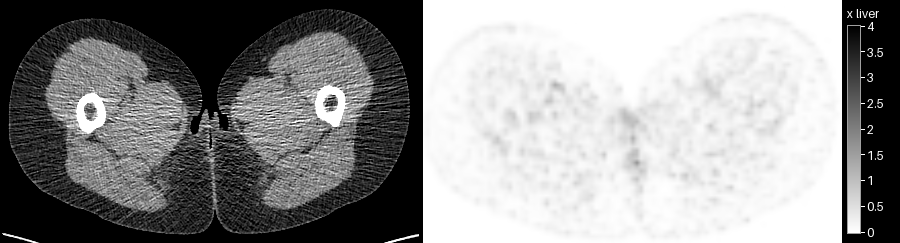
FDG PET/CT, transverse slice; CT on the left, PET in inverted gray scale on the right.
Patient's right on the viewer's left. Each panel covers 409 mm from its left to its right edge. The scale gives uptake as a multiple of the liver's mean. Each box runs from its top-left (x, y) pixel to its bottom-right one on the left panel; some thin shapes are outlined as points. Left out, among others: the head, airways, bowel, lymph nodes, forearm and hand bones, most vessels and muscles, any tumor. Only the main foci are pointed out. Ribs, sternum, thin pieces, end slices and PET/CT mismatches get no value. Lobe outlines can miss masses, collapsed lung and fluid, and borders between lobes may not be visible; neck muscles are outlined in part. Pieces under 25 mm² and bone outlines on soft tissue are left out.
Upper thighs.
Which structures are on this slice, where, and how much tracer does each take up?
[{"structure": "left gluteus maximus", "location": "(268, 134) to (350, 205)", "uptake": "mean uptake 0.2 times the liver's"}, {"structure": "right gluteus maximus", "location": "(70, 143) to (161, 207)", "uptake": "mean uptake 0.2 times the liver's"}, {"structure": "left femur", "location": "(315, 85) to (345, 126)", "uptake": "mean uptake 0.4 times the liver's"}, {"structure": "right femur", "location": "(76, 92) to (105, 133)", "uptake": "mean uptake 0.3 times the liver's"}]